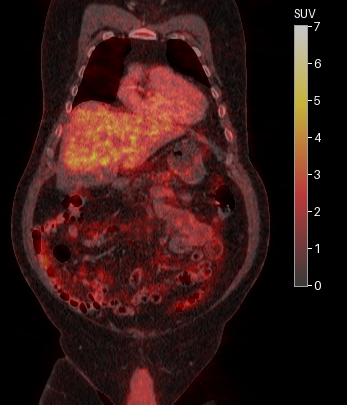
[18F]FDG PET/CT, coronal reformat; PET fused with CT.
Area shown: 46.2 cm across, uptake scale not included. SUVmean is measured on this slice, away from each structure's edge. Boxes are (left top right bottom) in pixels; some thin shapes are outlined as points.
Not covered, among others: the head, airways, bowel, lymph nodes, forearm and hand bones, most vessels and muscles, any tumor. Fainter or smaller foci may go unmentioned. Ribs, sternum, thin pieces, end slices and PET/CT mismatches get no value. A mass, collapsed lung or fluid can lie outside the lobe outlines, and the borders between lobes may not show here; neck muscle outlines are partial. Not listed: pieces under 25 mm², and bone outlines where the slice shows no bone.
The plane lies in the front part of the trunk.
[{"structure": "gallbladder", "location": "(63 186 77 192)"}, {"structure": "liver", "location": "(56 101 184 188)", "uptake": "mean SUV 2.7"}, {"structure": "middle lobe of the right lung", "location": "(73 79 118 106)", "uptake": "mean SUV 0.5, well below the liver"}, {"structure": "upper lobe of the left lung", "location": "(167 39 209 85)", "uptake": "mean SUV 0.4, well below the liver"}, {"structure": "upper lobe of the right lung", "location": "(83 37 129 78)", "uptake": "mean SUV 0.6, well below the liver"}, {"structure": "pancreas", "location": "(131 171 179 186)", "uptake": "mean SUV 1.9, below the liver"}, {"structure": "stomach with its contents", "location": "(167 139 205 183) and (113 178 128 188)", "uptake": "mean SUV 1.1, below the liver"}, {"structure": "heart muscle", "location": "(172 82 207 115)", "uptake": "mean SUV 2.3, similar to the liver"}, {"structure": "right atrium", "location": "(115 77 140 110)", "uptake": "mean SUV 2.1, below the liver"}, {"structure": "right ventricle", "location": "(134 69 202 125)", "uptake": "mean SUV 2.4, similar to the liver"}, {"structure": "aorta", "location": "(128 69 142 78)"}, {"structure": "portal or splenic vein", "location": "(117 154 123 160)"}, {"structure": "pulmonary artery", "location": "(152 67 159 72)"}, {"structure": "sternum", "location": "(130 28 155 38)"}, {"structure": "right ribs", "location": "(103 32 112 38) and (87 47 93 55) and (78 66 84 76) and (71 86 76 95) and (66 103 70 111) and (56 126 60 136)"}, {"structure": "left ribs", "location": "(172 34 185 38) and (192 47 199 55) and (202 66 209 76) and (211 88 217 96) and (218 107 224 117) and (225 129 231 140)"}]